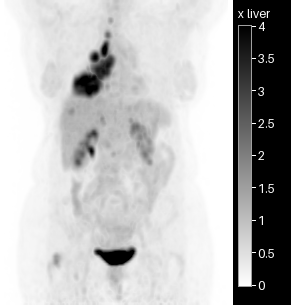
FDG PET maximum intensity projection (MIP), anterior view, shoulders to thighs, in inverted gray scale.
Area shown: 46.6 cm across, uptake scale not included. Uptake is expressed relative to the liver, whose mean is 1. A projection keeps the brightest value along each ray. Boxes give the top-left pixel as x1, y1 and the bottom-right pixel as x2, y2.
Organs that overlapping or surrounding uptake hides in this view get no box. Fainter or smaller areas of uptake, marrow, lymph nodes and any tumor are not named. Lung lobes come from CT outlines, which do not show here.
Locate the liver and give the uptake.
At x1=59 y1=89 x2=154 y2=178; projected value about 1.1 x the liver's mean.
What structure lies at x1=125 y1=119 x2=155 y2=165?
Left kidney, peak uptake 2.3 times the liver's mean.
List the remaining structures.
Right kidney: x1=66 y1=125 x2=102 y2=175; peak above 4 times the liver's mean, the top of the scale
Urinary bladder: x1=93 y1=247 x2=136 y2=268; peak above 4 times the liver's mean, the top of the scale
Increased uptake in the chest, right of the midline covers x1=71 y1=29 x2=116 y2=98 (peak above 4 times the liver's mean, the top of the scale).